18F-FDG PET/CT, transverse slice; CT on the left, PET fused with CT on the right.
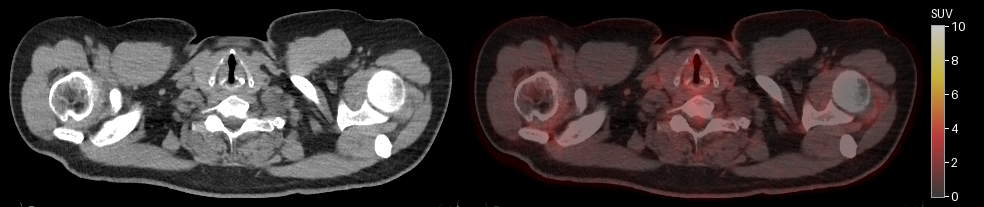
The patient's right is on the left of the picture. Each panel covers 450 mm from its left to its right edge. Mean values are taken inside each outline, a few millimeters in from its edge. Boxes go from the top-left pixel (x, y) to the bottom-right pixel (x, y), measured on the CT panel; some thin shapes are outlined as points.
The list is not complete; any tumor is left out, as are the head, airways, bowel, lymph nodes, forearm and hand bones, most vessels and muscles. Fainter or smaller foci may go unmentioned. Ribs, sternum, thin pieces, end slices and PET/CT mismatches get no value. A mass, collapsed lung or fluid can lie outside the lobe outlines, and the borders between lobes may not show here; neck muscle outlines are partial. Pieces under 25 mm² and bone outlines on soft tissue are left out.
Lower neck.
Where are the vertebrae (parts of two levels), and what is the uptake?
At (202, 96) to (248, 116) and (205, 117) to (222, 129) and (241, 119) to (273, 131) and (211, 124) to (230, 136) and (193, 124) to (202, 129) and (233, 130) to (241, 136); SUVmean 1.7.
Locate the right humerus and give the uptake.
At (49, 72) to (96, 122); SUVmean 0.8.
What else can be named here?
Left clavicle: (291, 75) to (318, 103)
Right clavicle: (91, 110) to (139, 145); SUVmean 0.8
Right thyroid lobe: (199, 79) to (206, 89)
Left humerus: (366, 70) to (405, 114); SUVmean 0.2
Left scapula: (337, 99) to (388, 128) and (375, 134) to (391, 156); SUVmean 0.8
Right scapula: (55, 123) to (83, 142) and (110, 91) to (120, 116); SUVmean 1.1
Left deep back muscles (part): (239, 134) to (272, 164); SUVmean 0.8
Right deep back muscles (part): (193, 134) to (224, 159); SUVmean 0.9
Left rib: (272, 117) to (283, 127)